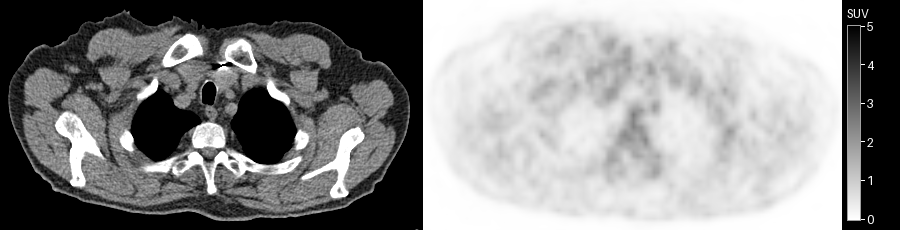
[18F]FDG PET/CT, transverse slice; CT on the left, PET in inverted gray scale on the right.
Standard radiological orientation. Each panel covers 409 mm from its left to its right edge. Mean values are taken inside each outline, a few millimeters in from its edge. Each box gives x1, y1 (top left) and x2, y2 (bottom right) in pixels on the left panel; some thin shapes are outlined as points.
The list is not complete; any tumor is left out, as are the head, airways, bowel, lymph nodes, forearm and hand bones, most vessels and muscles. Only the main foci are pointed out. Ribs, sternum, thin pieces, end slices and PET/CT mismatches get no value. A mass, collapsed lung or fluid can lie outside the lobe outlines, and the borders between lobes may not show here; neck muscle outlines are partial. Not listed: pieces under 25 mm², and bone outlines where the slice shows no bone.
The slice passes through the thoracic inlet.
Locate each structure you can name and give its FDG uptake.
| Structure | Location | Uptake |
|---|---|---|
| upper lobe of the left lung | x1=233 y1=91 x2=294 y2=163 | mean SUV 0.4 |
| upper lobe of the right lung | x1=133 y1=91 x2=198 y2=158 | mean SUV 0.4 |
| left lobe of the thyroid | x1=213 y1=69 x2=234 y2=92 | - |
| right lobe of the thyroid | x1=194 y1=71 x2=212 y2=80 | - |
| left paraspinal muscles | x1=216 y1=168 x2=243 y2=189 | mean SUV 1.0 |
| right paraspinal muscles | x1=175 y1=167 x2=203 y2=187 | mean SUV 1.0 |
| left clavicle | x1=226 y1=40 x2=257 y2=73 | mean SUV 1.2 |
| right clavicle | x1=160 y1=36 x2=201 y2=67 | mean SUV 1.3 |
| left scapula | outline 354,127 358,127 364,137 349,153 344,181 347,193 335,197 331,194 338,177 335,170 328,169 305,177 332,159 342,134 | mean SUV 0.8 |
| right scapula | x1=55 y1=111 x2=99 y2=185 | mean SUV 1.0 |
| vertebrae (parts of two levels) | x1=191 y1=122 x2=224 y2=147 and x1=216 y1=151 x2=243 y2=175 and x1=173 y1=153 x2=201 y2=174 and x1=193 y1=159 x2=220 y2=192 | mean SUV 1.9 |
| right ribs | x1=138 y1=81 x2=157 y2=100 and x1=121 y1=133 x2=132 y2=150 and x1=147 y1=160 x2=172 y2=170 | - |
| left ribs | x1=268 y1=84 x2=289 y2=104 and x1=295 y1=131 x2=307 y2=149 and outline 229,152 262,165 283,164 296,158 300,160 286,172 268,174 270,169 246,169 | - |